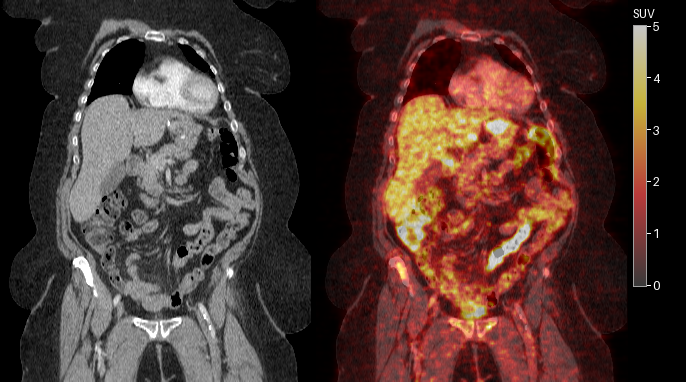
18F-FDG PET/CT, coronal slice; CT on the left, PET fused with CT on the right.
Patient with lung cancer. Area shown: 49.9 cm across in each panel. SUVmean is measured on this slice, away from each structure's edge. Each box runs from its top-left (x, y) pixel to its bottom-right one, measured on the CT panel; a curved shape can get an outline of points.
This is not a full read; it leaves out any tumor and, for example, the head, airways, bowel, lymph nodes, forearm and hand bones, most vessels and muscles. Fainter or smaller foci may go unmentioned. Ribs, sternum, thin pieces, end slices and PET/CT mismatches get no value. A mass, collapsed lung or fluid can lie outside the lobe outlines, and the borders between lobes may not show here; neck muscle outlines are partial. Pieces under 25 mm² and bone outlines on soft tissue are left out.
The plane lies in the front part of the trunk.
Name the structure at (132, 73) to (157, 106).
Right atrium, SUVmean 1.7.
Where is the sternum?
At (146, 30) to (163, 40).
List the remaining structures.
Myocardium: (178, 73) to (217, 108); SUVmean 2.0
Right upper lobe: (98, 39) to (142, 68); SUVmean 0.6
Left external iliac or femoral artery: outline (197, 303) (201, 303) (203, 305) (209, 316) (213, 329) (209, 329) (209, 324) (206, 321) (204, 315) (200, 312) (199, 305)
Right ventricle: (152, 60) to (206, 111); SUVmean 2.0
Right external iliac or femoral artery: (113, 294) to (119, 304)
Left ribs: (182, 39) to (187, 42) and (196, 51) to (203, 57) and (210, 66) to (215, 74) and (218, 84) to (222, 91) and (224, 101) to (229, 109) and (230, 120) to (236, 130) and (240, 148) to (245, 154)
Portal and splenic vein: (151, 157) to (172, 168) and (134, 133) to (138, 136); SUVmean 2.5
Pancreas: outline (166, 144) (173, 144) (181, 150) (189, 150) (189, 158) (178, 160) (173, 156) (166, 156) (165, 158) (152, 156) (150, 162) (158, 169) (156, 181) (160, 185) (160, 190) (157, 194) (150, 194) (141, 186) (141, 180) (143, 179) (141, 170) (146, 161); SUVmean 2.1
Right gluteus minimus: (79, 275) to (87, 297)
Stomach: (169, 116) to (201, 149); SUVmean 4.1; in or next to it: peak above SUV 5, the top of the scale
Right iliopsoas: (90, 275) to (111, 336); SUVmean 1.0
Left upper lobe: (180, 45) to (208, 70) and (209, 71) to (213, 76)
Left pubic bone: (160, 316) to (180, 338); SUVmean 2.3
Right ribs: (117, 37) to (126, 42) and (102, 51) to (107, 55) and (94, 64) to (98, 70) and (88, 81) to (93, 87) and (82, 97) to (86, 102) and (76, 112) to (79, 121) and (73, 137) to (76, 145) and (73, 155) to (78, 162)
Liver: outline (105, 95) (121, 95) (126, 99) (130, 110) (172, 110) (185, 115) (184, 117) (171, 117) (164, 127) (161, 138) (153, 145) (141, 145) (140, 147) (132, 145) (128, 156) (121, 162) (113, 164) (98, 185) (101, 196) (92, 214) (85, 220) (76, 222) (70, 211) (69, 195) (82, 168) (82, 139) (80, 138) (80, 131) (82, 130) (85, 112) (88, 107) (98, 97) (104, 97); SUVmean 3.3
Right ilium: (73, 257) to (92, 285); SUVmean 2.5
Right middle lobe: (88, 67) to (137, 102); SUVmean 0.7
Right external iliac or femoral vein: (116, 301) to (123, 317)
Left ventricle: (195, 82) to (210, 100)
Right pubic bone: (133, 316) to (156, 338); SUVmean 2.6
Left femoral vein: (195, 309) to (204, 327)
Left iliopsoas: (210, 279) to (227, 325); SUVmean 0.7
Left ilium: (227, 268) to (231, 276)
Gallbladder: (99, 163) to (123, 194); SUVmean 1.7
There is also increased uptake at (172, 225) to (212, 269), (92, 215) to (112, 239), (81, 227) to (92, 242) and (95, 245) to (100, 250) (highest among them: peak above SUV 5, the top of the scale), outside the named organs. Uptake is also increased at (157, 307) to (167, 315) and (129, 159) to (135, 166) (highest among them: peak above SUV 5, the top of the scale).